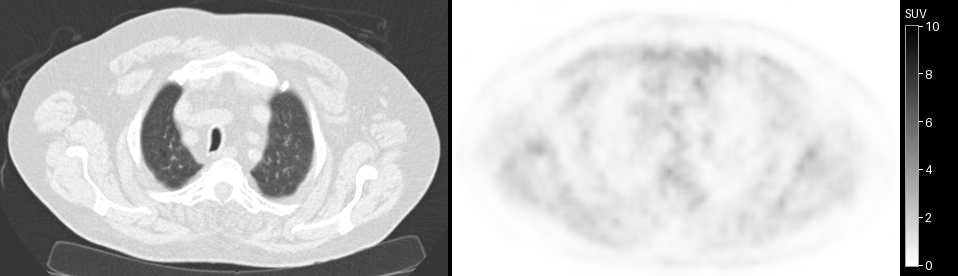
PET/CT with FDG, axial slice (lung window); left: CT; right: PET, darker meaning more uptake.
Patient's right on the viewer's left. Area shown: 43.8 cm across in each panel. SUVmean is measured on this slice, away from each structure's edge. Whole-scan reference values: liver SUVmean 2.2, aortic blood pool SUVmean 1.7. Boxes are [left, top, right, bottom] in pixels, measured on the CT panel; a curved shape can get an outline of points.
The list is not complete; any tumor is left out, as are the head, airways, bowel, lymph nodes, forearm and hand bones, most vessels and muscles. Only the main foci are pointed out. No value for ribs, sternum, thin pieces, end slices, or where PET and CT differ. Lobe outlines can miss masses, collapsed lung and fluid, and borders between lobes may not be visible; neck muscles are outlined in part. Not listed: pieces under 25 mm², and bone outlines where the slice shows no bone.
Level of the thoracic inlet.
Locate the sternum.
At [198, 51, 258, 80].
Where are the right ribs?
At [169, 71, 176, 80] and [128, 114, 140, 164] and outline 204,173 207,174 206,182 183,202 160,201 151,194 179,191 197,181.
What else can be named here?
Right scapula: outline 75,146 86,150 87,175 110,202 130,209 144,206 148,213 115,208 108,209 104,214 95,211 97,194 84,175 83,161 67,153 68,148; SUVmean 1.6
Vertebrae (parts of two levels): [208, 158, 242, 182] and [183, 180, 216, 204] and [231, 185, 257, 211]; SUVmean 1.6
Left scapula: outline 364,166 372,167 377,175 363,182 360,195 349,211 350,229 340,232 335,224 328,224 295,230 294,227 301,223 303,226 315,224 341,212 354,198 356,176; SUVmean 1.4
Right deep back muscles: [175, 202, 216, 230]; SUVmean 0.8
Left deep back muscles: [225, 205, 261, 233]; SUVmean 0.8
Left ribs: [312, 111, 325, 176] and outline 242,178 256,194 268,202 296,207 282,214 260,208 241,189
Right upper lobe: [140, 83, 201, 188]; SUVmean 0.5, well below the liver
Left upper lobe: [251, 91, 313, 197]; SUVmean 0.5, well below the liver